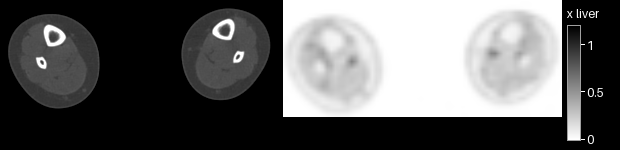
FDG PET/CT, axial view (bone window); left: CT; right: PET, darker meaning more uptake.
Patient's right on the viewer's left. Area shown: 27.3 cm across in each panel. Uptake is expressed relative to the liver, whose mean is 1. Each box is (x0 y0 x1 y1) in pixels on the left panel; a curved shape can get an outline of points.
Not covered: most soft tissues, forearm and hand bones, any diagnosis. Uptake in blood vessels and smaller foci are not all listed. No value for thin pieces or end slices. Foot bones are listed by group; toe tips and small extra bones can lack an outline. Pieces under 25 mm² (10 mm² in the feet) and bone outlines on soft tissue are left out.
The slice passes through the lower legs.
| Structure | Location | Uptake |
|---|---|---|
| left fibula | (232 50 244 63) | - |
| right fibula | (35 56 47 69) | - |
| left tibia | (212 18 235 40) | mean uptake 0.1 times the liver's |
| right tibia | (43 24 65 47) | mean uptake 0.1 times the liver's |